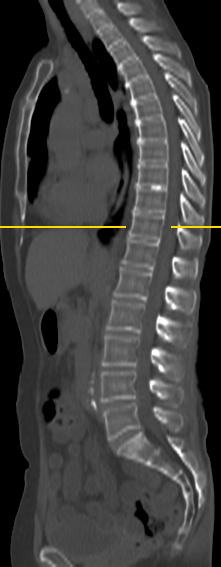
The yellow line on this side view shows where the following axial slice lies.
The slice is at T11.
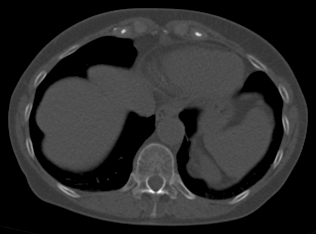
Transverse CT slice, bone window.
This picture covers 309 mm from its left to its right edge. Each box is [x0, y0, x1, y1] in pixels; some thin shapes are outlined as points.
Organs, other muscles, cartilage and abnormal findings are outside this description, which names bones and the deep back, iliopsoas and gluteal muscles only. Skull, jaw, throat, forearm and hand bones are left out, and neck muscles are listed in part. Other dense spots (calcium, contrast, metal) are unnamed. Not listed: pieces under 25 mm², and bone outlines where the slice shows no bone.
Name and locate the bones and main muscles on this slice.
[{"structure": "part of T10", "location": "[151, 204, 155, 216]"}, {"structure": "T11", "location": "[133, 143, 176, 199]"}, {"structure": "left rib 6", "location": "[248, 55, 266, 71]"}, {"structure": "left rib 7", "location": "[279, 86, 287, 102]"}, {"structure": "left rib 8", "location": "[282, 117, 287, 134]"}, {"structure": "left rib 9", "location": "[273, 151, 281, 168]"}, {"structure": "left rib 10", "location": "[228, 191, 249, 203]"}, {"structure": "left rib 11", "location": "[174, 175, 195, 199]"}, {"structure": "right rib 6", "location": "[57, 46, 78, 59]"}, {"structure": "right rib 7", "location": "[34, 72, 46, 86]"}, {"structure": "right rib 8", "location": "[25, 104, 32, 120]"}, {"structure": "right rib 9", "location": "[27, 138, 33, 159]"}, {"structure": "right rib 10", "location": "[57, 184, 79, 197]"}, {"structure": "right rib 11", "location": "[122, 174, 135, 190]"}, {"structure": "left paraspinal muscles", "location": "[159, 198, 215, 216]"}, {"structure": "right paraspinal muscles", "location": "[99, 194, 150, 214]"}]